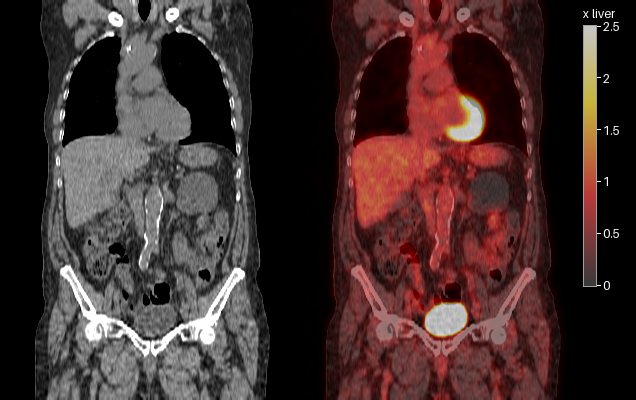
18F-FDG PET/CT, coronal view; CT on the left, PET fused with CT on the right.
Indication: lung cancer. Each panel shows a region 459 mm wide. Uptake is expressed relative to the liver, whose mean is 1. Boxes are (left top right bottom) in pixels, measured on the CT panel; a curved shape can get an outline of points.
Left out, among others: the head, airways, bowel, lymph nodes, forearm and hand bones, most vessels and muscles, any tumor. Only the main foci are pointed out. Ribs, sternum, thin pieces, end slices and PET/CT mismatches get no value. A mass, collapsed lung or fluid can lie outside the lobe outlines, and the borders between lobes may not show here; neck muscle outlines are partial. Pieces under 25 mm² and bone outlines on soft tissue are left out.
The plane lies in the middle of the trunk.
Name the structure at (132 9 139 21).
Right thyroid lobe.
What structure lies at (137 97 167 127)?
Left atrium, mean uptake 0.8 times the liver's.
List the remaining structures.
Right middle lobe: (66 81 114 124); mean uptake 0.2 times the liver's
Pancreas: (179 169 183 174)
Left iliac artery: (176 275 181 290) and (182 300 188 308)
Left clavicle: (166 9 178 21)
Left ventricle: (157 106 184 136); mean uptake 1.8 times the liver's
Left ribs: (176 25 189 33) and (198 37 204 43) and (212 53 217 58) and (220 66 224 71) and (224 81 227 86) and (230 97 233 108) and (231 119 235 130) and (236 144 239 155) and (237 169 239 177)
Urinary bladder: (134 306 175 336); peak above 2.5 times the liver's mean, the top of the scale
Left common iliac artery: (152 244 157 252)
Inferior vena cava: (129 187 143 236) and (122 131 140 146)
Pulmonary artery: (132 69 160 90); mean uptake 0.7 times the liver's
Right gluteus minimus: (64 281 74 311); mean uptake 0.4 times the liver's
Left upper lobe: (162 34 227 115); mean uptake 0.2 times the liver's
Right lower lobe: (62 112 116 143); mean uptake 0.2 times the liver's
Left kidney: (198 212 207 227)
Left external iliac or femoral vein: (181 306 187 321)
Myocardium: outline 171,103 181,103 182,106 189,109 192,116 192,127 188,136 184,136 183,140 174,140 173,143 170,140 160,140 160,137 156,136 155,133 155,131 160,131 161,134 166,134 167,137 173,137 174,134 181,134 184,130 184,116 178,108 172,108; peak above 2.5 times the liver's mean, the top of the scale
Right clavicle: (109 12 122 27)
Aorta: (144 184 162 243) and (119 44 154 74); mean uptake 0.8 times the liver's
Portal and splenic vein: (175 172 181 177)
Right ribs: (103 31 112 36) and (88 44 93 49) and (75 56 80 65) and (67 72 71 80) and (64 91 68 99) and (60 109 63 121) and (59 131 63 140) and (56 156 59 165) and (58 178 60 186)
Left ilium, acetabulum and pubic bone: outline 234,269 240,269 244,274 231,287 227,299 220,309 218,318 215,321 204,321 195,340 182,340 180,334 176,333 175,336 170,337 170,340 156,355 153,355 151,349 152,341 161,341 165,334 169,334 179,325 187,325 188,322 197,322 198,319 206,318 212,303 215,302 223,290; mean uptake 0.4 times the liver's
Liver: (61 137 161 227); here 1.0 times the whole liver's mean
Left femur: (200 328 214 343)
Right ilium, acetabulum and pubic bone: outline 64,266 70,266 74,277 77,278 82,287 83,293 93,306 95,315 106,316 107,319 115,319 116,322 121,322 127,328 131,328 138,337 141,337 142,341 147,341 148,352 146,355 135,346 131,337 127,336 126,333 121,333 120,336 105,336 102,325 98,321 92,321 91,318 83,315 70,281 61,274 61,269; mean uptake 0.5 times the liver's
Left gluteus minimus: (225 287 239 327); mean uptake 0.3 times the liver's
Right common iliac artery: (139 247 151 268)
Stomach: (179 144 217 168); mean uptake 0.8 times the liver's
Right femur: (85 322 101 340)
Left iliopsoas: (184 278 226 318) and (208 337 225 361); mean uptake 0.3 times the liver's
Right atrium: (114 100 148 136); mean uptake 0.8 times the liver's
Left gluteus medius: (236 291 248 321)
Right upper lobe: (71 37 120 83); mean uptake 0.2 times the liver's
Right iliac artery: (112 294 118 308)
Right external iliac or femoral vein: (113 306 119 318)
Left thyroid lobe: (148 3 156 21)
Right iliopsoas: (81 278 110 315) and (78 337 91 358); mean uptake 0.4 times the liver's
Left lower lobe: (185 97 235 152); mean uptake 0.2 times the liver's